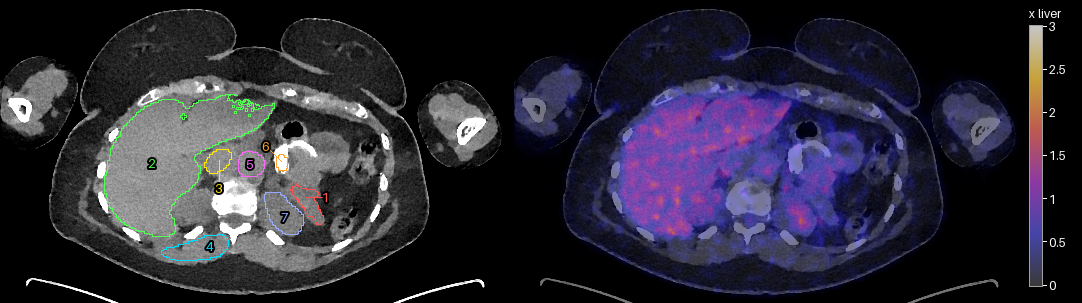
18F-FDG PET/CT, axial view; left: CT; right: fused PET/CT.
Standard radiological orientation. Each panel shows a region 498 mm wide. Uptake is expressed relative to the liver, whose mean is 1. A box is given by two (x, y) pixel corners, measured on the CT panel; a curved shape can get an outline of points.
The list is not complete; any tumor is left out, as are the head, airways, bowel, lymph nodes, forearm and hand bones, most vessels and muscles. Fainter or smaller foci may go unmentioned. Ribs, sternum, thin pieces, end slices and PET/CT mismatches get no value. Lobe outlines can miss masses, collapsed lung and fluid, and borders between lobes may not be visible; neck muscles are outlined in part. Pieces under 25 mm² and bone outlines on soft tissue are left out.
Abdominal level.
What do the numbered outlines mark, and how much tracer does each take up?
1: pancreas, about 0.5 x liver
2: liver, here 1.0 times the whole liver's mean
3: IVC, about 0.7 x liver
4: right paraspinal muscles, about 0.2 x liver
5: aorta, about 0.8 x liver
6: portal or splenic vein
7: left kidney, about 1.0 x liver
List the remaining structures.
Left adrenal: (269, 177)-(277, 184)
Right kidney: (170, 188)-(209, 222)
Stomach with its contents: (279, 120)-(347, 188); about 0.6 x liver
Left paraspinal muscles: (237, 234)-(310, 269); about 0.2 x liver
Left humerus: (457, 116)-(486, 145); about 0.1 x liver
Right humerus: (7, 97)-(31, 121); about 0.1 x liver
Vertebra: (213, 197)-(255, 214) and (219, 225)-(249, 250)
Right ribs: (138, 90)-(157, 105) and (109, 129)-(117, 140) and (97, 163)-(105, 177) and (98, 193)-(108, 213) and (185, 225)-(204, 238) and (123, 227)-(139, 240)
Left ribs: (355, 104)-(367, 117) and (381, 135)-(388, 149) and (381, 175)-(387, 189) and (371, 206)-(379, 222) and (265, 229)-(282, 244) and (332, 240)-(350, 251)